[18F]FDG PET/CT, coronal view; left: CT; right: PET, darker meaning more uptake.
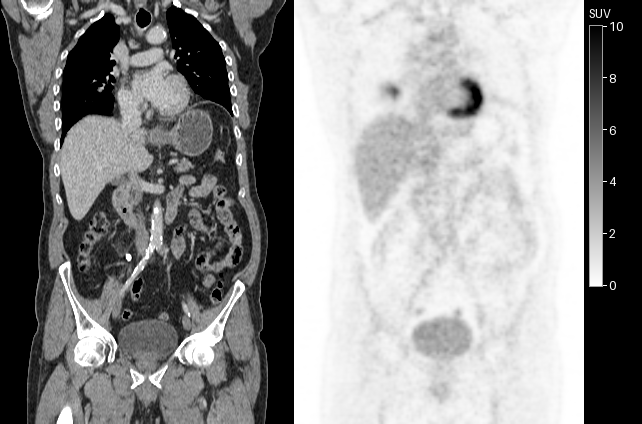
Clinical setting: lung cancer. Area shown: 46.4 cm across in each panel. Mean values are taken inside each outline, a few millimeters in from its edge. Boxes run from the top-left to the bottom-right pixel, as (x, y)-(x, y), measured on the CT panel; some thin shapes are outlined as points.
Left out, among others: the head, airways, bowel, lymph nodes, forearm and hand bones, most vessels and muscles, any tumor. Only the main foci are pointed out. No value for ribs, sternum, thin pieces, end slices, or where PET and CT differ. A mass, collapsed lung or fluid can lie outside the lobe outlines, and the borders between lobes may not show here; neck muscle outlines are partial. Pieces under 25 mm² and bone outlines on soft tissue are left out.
The plane lies in the middle of the trunk.
Anatomy and uptake:
Urinary bladder: (118, 321)-(176, 357); peak SUV 4.5 in this picture
Liver: (60, 116)-(151, 220); SUVmean 2.8
Left lower lobe: (203, 92)-(231, 113)
Right lower lobe: (61, 88)-(113, 140); SUVmean 0.7, well below the liver
Right middle lobe: (62, 71)-(114, 89); SUVmean 0.7, well below the liver
Left upper lobe: (166, 6)-(228, 97); SUVmean 0.6, well below the liver
Right upper lobe: (63, 13)-(118, 76); SUVmean 0.6, well below the liver
Pancreas: (175, 159)-(193, 172); SUVmean 1.7, below the liver
Stomach: (156, 111)-(212, 157); SUVmean 0.9, well below the liver
Myocardium: (156, 75)-(189, 117); SUVmean 8.2, well above the liver
Left atrium: (131, 69)-(165, 104); SUVmean 2.7, similar to the liver
Right atrium: (117, 86)-(144, 113); SUVmean 2.5, similar to the liver
Left ventricle: (157, 81)-(180, 108); SUVmean 4.7, above the liver
Aorta: (150, 199)-(163, 243) and (147, 28)-(164, 44); SUVmean 2.3, below the liver
Left common iliac artery: (156, 242)-(163, 254)
Left iliac artery: (181, 300)-(189, 314)
Right iliac artery: outline (149, 242) (155, 242) (156, 245) (147, 257) (146, 264) (130, 281) (123, 294) (119, 294) (122, 285) (143, 258); SUVmean 1.9, below the liver
Left external iliac vein: (182, 313)-(189, 329)
Right iliac vein: (112, 298)-(121, 316)
Right common iliac vein: (137, 251)-(142, 256)
Inferior vena cava: (120, 107)-(141, 136) and (135, 210)-(147, 247) and (126, 169)-(142, 200); SUVmean 2.6, similar to the liver
Portal and splenic vein: (169, 159)-(177, 164)
Pulmonary artery: (129, 49)-(163, 65); SUVmean 2.5, similar to the liver
Left gluteus medius: (236, 296)-(250, 342); SUVmean 0.7
Right gluteus medius: (44, 278)-(62, 346); SUVmean 0.7
Left gluteus minimus: (225, 306)-(238, 348); SUVmean 0.7
Right gluteus minimus: (61, 291)-(73, 339); SUVmean 0.8
Left iliopsoas: outline (230, 287) (232, 287) (232, 290) (226, 305) (203, 329) (192, 331) (190, 329) (188, 296) (191, 296) (198, 309) (203, 311) (219, 304) and (206, 356)-(226, 384); SUVmean 0.8
Right iliopsoas: (72, 278)-(118, 325) and (73, 371)-(85, 384); SUVmean 0.8
Left ilium and acetabulum: outline (237, 280) (241, 281) (243, 288) (227, 313) (226, 320) (222, 326) (221, 337) (216, 342) (200, 344) (189, 361) (184, 363) (179, 361) (175, 353) (180, 343) (195, 332) (202, 332) (211, 324) (227, 305); SUVmean 1.4
Left pubic bone: (149, 366)-(166, 387); SUVmean 1.5
Right ilium and acetabulum: outline (65, 261) (69, 261) (69, 286) (77, 301) (98, 325) (111, 334) (116, 343) (116, 355) (111, 361) (108, 361) (108, 349) (105, 346) (103, 348) (100, 342) (97, 340) (80, 340) (77, 335) (74, 311) (59, 271) (59, 266); SUVmean 1.4
Right pubic bone: (131, 370)-(142, 387); SUVmean 1.4
Left femur: (193, 345)-(213, 365); SUVmean 0.7
Right femur: (74, 336)-(104, 367) and (56, 405)-(72, 423); SUVmean 0.8
Right humerus: (20, 0)-(52, 16); SUVmean 0.4
Right scapula: (35, 8)-(51, 18)
Right ribs: (90, 11)-(102, 22) and (75, 30)-(83, 37) and (61, 51)-(67, 59) and (56, 68)-(60, 78) and (53, 86)-(58, 95) and (53, 101)-(58, 110) and (56, 118)-(60, 130) and (54, 139)-(58, 149) and (53, 165)-(58, 175) and (56, 193)-(60, 202)
Left ribs: (173, 0)-(179, 7) and (185, 9)-(196, 16) and (203, 24)-(210, 31) and (220, 41)-(224, 48) and (225, 56)-(231, 65) and (228, 71)-(232, 80) and (230, 84)-(236, 95) and (232, 103)-(238, 115) and (235, 126)-(240, 138) and (237, 154)-(240, 164) and (239, 188)-(243, 196)
Increased uptake in or close to the urinary bladder lies at (139, 325)-(143, 327); peak SUV 4.5 in this picture.
Focal uptake in the right lung field, in or next to the right middle lobe, at (92, 86)-(104, 98): peak SUV 6.6 in this picture. There is a focus of increased uptake in the chest, near the midline (peak SUV 4.1 in this picture), at (136, 38)-(141, 40).